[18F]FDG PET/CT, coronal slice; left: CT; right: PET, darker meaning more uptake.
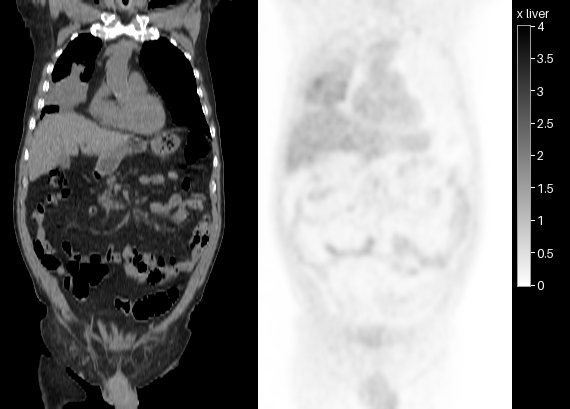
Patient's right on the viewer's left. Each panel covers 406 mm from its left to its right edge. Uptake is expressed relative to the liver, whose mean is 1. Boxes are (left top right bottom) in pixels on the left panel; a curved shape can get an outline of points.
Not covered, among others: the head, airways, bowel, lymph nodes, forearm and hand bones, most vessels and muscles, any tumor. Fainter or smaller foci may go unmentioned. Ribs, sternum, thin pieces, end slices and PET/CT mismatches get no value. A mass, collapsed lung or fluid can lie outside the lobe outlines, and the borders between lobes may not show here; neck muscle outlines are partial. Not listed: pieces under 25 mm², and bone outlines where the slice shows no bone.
The plane lies in the front part of the trunk.
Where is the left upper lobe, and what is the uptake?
At (140 41 204 121); mean uptake 0.2 times the liver's.
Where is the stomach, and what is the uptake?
At (98 137 146 171) and (150 131 180 155); mean uptake 0.6 times the liver's.
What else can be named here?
Gallbladder: (57 153 69 168)
Left lower lobe: (190 122 209 133)
Myocardium: (127 94 166 133); mean uptake 0.7 times the liver's
Left thyroid lobe: (129 0 131 8)
Left ribs: (171 41 175 46) and (184 53 190 58) and (194 69 198 77) and (197 87 201 96) and (202 106 207 115) and (210 128 214 136) and (214 156 216 168)
Right ribs: (71 34 77 40) and (56 50 60 55) and (47 66 52 71) and (43 81 47 90) and (38 100 43 108) and (30 119 33 130) and (25 150 27 158)
Junction of the right ventricular outflow tract and the main pulmonary artery: (128 72 145 96); mean uptake 0.7 times the liver's
Right upper lobe: (53 34 100 77); mean uptake 0.4 times the liver's
Liver: (28 112 130 180); here 1.0 times the whole liver's mean
Right thyroid lobe: (119 0 121 5)
Pancreas: (98 175 118 208) and (134 169 136 174)
Aorta: (107 44 131 99); mean uptake 0.8 times the liver's
Sternum: (106 22 141 40)
Right ventricle: (108 103 131 130); mean uptake 0.7 times the liver's
Right atrium: (89 84 115 127); mean uptake 0.8 times the liver's
Right clavicle: (102 16 114 24)
Right lower lobe: (42 109 44 115)
Left clavicle: (137 16 148 30)
Left ventricle: (137 103 162 130); mean uptake 0.6 times the liver's